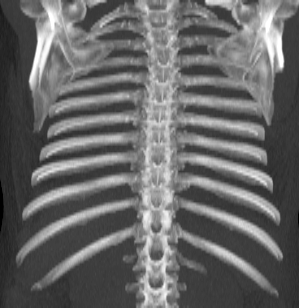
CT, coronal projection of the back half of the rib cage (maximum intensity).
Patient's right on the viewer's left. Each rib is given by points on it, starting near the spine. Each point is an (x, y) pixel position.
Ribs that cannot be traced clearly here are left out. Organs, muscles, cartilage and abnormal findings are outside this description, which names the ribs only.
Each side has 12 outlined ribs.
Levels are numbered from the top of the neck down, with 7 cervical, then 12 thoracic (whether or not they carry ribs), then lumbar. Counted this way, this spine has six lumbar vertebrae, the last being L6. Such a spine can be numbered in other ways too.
Right 1st rib: (128, 13) (108, 18)
Right 2nd rib: (130, 27) (109, 28)
Right 3rd rib: (133, 44) (113, 46)
Right 4th rib: (134, 62) (113, 62)
Right 5th rib: (133, 76) (112, 79) (91, 83)
Right 6th rib: (131, 96) (110, 98) (89, 102)
Right 7th rib: (129, 116) (108, 118) (87, 122)
Right 8th rib: (128, 137) (108, 138) (87, 142)
Right 9th rib: (128, 156) (107, 159) (86, 165)
Right 10th rib: (128, 178) (107, 181) (86, 188)
Right 11th rib: (127, 203) (106, 208) (86, 215)
Right 12th rib: (127, 232) (107, 241) (86, 251)
Left 1st rib: (187, 10) (207, 14)
Left 2nd rib: (188, 23) (209, 23) (230, 28)
Left 3rd rib: (191, 42) (211, 39)
Left 4th rib: (192, 60) (213, 62)
Left 5th rib: (191, 81) (212, 80) (232, 85)
Left 6th rib: (189, 100) (210, 101) (230, 105)
Left 7th rib: (187, 118) (208, 122) (229, 127)
Left 8th rib: (187, 138) (208, 143) (228, 147)
Left 9th rib: (186, 157) (207, 161) (228, 168)
Left 10th rib: (186, 181) (207, 183) (227, 191)
Left 11th rib: (186, 203) (206, 210) (227, 219)
Left 12th rib: (186, 235) (207, 245) (228, 256)